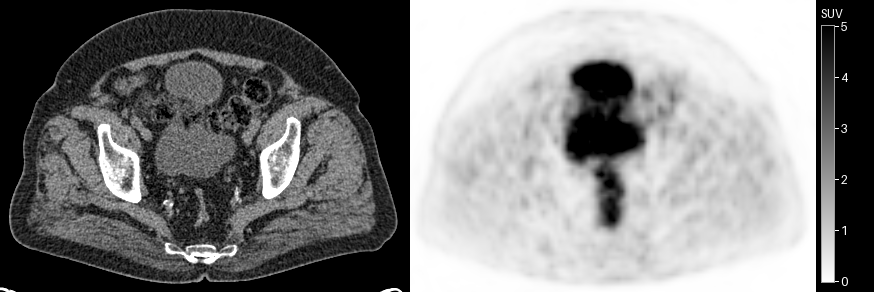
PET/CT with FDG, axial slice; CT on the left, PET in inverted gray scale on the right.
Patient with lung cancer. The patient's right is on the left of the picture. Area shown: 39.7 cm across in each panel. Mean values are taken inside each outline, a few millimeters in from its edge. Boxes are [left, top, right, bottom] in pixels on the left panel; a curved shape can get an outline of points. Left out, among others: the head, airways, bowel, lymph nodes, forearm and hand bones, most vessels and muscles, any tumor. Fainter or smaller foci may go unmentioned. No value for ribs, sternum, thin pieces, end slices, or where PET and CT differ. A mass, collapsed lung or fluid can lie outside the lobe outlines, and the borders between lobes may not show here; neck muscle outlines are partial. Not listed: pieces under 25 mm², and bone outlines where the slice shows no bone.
The slice passes through the pelvis.
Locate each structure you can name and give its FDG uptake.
The urinary bladder is at [155, 122, 235, 175] and [172, 75, 220, 107], peak above SUV 5, the top of the scale. Left external iliac artery: [250, 117, 260, 131]. Right external iliac artery at [130, 117, 141, 127]. Left external iliac vein at [242, 128, 254, 144]. Right external iliac vein at [139, 126, 151, 141]. The left gluteus maximus is at [238, 199, 372, 265], SUVmean 0.8. Right gluteus maximus, [33, 199, 164, 265], SUVmean 0.7. Left gluteus medius, [287, 123, 363, 207], SUVmean 1.1. Right gluteus medius, [41, 140, 83, 204], SUVmean 1.0. Left gluteus minimus [292, 122, 324, 191]: SUVmean 1.0. Right gluteus minimus [67, 134, 109, 194]: SUVmean 1.1. The left iliopsoas is at [258, 99, 311, 145], SUVmean 1.0. Right iliopsoas, [88, 109, 137, 150], SUVmean 1.2. The left ilium is at [261, 117, 300, 198], SUVmean 1.1. Right ilium, [98, 125, 140, 202], SUVmean 1.1. Sacrum, [165, 243, 235, 262], SUVmean 0.9.
On PET there is increased uptake at [157, 62, 232, 160] and [187, 169, 210, 195], in or next to the urinary bladder (highest among them: peak above SUV 5, the top of the scale).
There is increased uptake at [195, 196, 207, 223] (peak above SUV 5, the top of the scale).